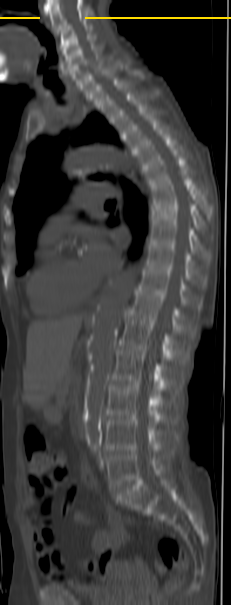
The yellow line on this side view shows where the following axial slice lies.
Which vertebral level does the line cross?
The line crosses the C2 vertebral body.
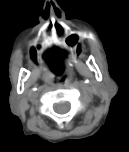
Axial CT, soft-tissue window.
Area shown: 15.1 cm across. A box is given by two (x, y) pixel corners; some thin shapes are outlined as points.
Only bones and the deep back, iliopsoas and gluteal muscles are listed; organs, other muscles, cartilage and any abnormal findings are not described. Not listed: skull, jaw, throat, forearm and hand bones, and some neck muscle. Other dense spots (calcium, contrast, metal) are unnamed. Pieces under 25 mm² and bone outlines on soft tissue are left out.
Anatomy:
Part of C1: (72, 89)-(78, 95)
C2: (41, 90)-(78, 122)
Part of C3: (58, 120)-(69, 129)